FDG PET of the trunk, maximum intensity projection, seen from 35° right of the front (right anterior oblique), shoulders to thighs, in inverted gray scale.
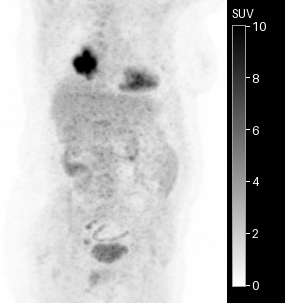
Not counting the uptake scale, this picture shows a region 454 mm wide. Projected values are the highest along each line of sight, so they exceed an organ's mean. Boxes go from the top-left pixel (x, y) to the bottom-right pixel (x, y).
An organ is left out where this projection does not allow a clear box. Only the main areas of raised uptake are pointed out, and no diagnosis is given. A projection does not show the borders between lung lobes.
[{"structure": "heart", "location": "(87, 52) to (163, 93)", "uptake": "peak above SUV 10, the top of the scale"}, {"structure": "liver", "location": "(48, 73) to (158, 150)", "uptake": "projected value about SUV 2.8"}, {"structure": "right kidney", "location": "(57, 109) to (93, 161)", "uptake": "peak SUV 4.4 in this picture"}, {"structure": "left kidney", "location": "(113, 121) to (143, 167)", "uptake": "peak SUV 5.5 in this picture"}, {"structure": "urinary bladder", "location": "(90, 241) to (129, 266)", "uptake": "peak SUV 6.4 in this picture"}]
Increased uptake in the chest, right of the midline covers (71, 44) to (100, 81) (peak above SUV 10, the top of the scale).
Further increased uptake at (65, 163) to (86, 176) and (85, 223) to (92, 230) (highest among them: peak SUV 5.6 in this picture) lies outside the named organs, though on this projection it may overlap them.